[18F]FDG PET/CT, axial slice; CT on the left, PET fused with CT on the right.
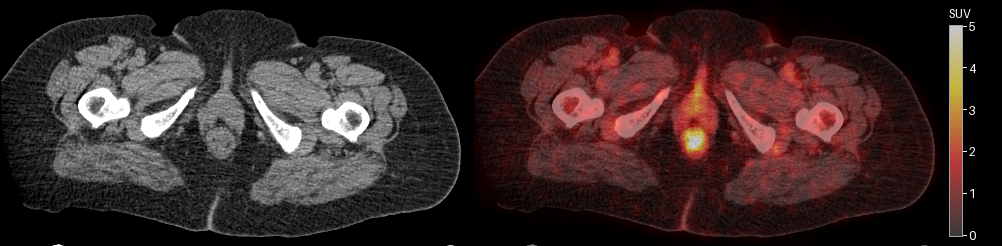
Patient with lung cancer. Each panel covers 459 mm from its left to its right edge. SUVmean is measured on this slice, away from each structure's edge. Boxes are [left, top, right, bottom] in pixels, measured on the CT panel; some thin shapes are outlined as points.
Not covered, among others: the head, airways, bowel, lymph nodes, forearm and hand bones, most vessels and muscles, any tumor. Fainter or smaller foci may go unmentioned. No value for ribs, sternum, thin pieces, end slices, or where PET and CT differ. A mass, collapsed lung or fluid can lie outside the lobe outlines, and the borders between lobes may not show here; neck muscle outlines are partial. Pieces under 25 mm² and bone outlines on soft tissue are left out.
The slice passes through the pelvis.
Left gluteus maximus, [254, 152, 379, 203], mean SUV 0.7. Right gluteus maximus, [63, 140, 179, 188], mean SUV 0.6. Left ischiopubic ramus and ischium outline 251,91 259,95 278,120 299,129 299,142 290,153 284,150 264,122: mean SUV 1.2. Right ischiopubic ramus and ischium, outline 194,87 193,96 165,130 153,137 143,133 141,123 144,117 166,111, mean SUV 1.1. Left femur, [322, 101, 369, 140], mean SUV 1.3. Right femur, [78, 87, 129, 126], mean SUV 1.2.
There is also increased uptake at [214, 134, 227, 148] (peak above the display maximum of SUV 5), outside the named organs.